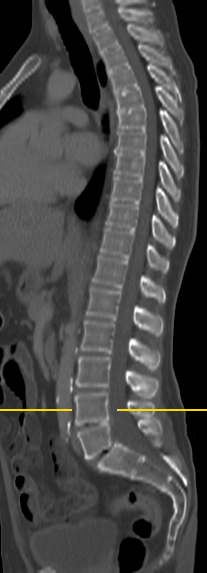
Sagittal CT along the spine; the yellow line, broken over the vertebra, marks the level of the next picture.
The line crosses the L4 vertebral body.
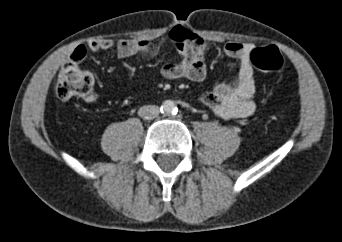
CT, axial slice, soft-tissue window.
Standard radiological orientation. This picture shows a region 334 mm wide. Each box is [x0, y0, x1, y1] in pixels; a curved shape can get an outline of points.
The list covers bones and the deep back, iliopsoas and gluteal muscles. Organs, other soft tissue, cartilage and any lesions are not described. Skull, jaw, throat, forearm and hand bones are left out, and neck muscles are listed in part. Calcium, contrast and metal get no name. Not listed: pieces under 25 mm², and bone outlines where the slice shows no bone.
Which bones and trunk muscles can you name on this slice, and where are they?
L4: [141, 121, 191, 200]. Left iliac bone: outline 289,139 293,139 293,144 287,154 268,171 239,191 234,191 235,182 243,173 267,159. Right iliac bone at [61, 152, 94, 177]. The left paraspinal muscles are at [175, 173, 230, 220]. The right paraspinal muscles are at [100, 170, 160, 218]. Left psoas muscle at [195, 122, 237, 160]. Right psoas muscle: [103, 119, 142, 157].